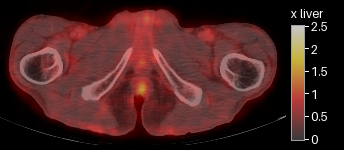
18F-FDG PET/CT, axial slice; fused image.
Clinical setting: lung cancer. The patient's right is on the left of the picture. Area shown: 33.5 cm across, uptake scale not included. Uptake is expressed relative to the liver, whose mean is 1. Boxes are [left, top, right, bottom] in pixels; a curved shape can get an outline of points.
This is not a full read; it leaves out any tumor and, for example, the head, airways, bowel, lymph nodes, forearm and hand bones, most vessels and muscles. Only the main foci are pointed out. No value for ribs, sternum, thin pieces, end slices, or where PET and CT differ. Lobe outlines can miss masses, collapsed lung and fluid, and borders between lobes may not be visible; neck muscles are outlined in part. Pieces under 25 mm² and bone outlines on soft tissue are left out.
Pelvic level.
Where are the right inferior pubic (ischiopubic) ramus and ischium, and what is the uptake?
Outline 129,48 132,48 129,57 111,87 96,100 84,99 83,87 112,71; mean uptake 0.4 times the liver's.
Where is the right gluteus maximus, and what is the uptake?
At [41, 89, 114, 130]; mean uptake 0.4 times the liver's.
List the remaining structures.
Right femur: [19, 47, 62, 84]; mean uptake 0.3 times the liver's
Right iliopsoas: [53, 37, 68, 52]
Left inferior pubic (ischiopubic) ramus and ischium: outline 152,48 162,55 181,79 201,90 201,97 196,105 191,106 176,95; mean uptake 0.4 times the liver's
Left gluteus maximus: [164, 95, 239, 133]; mean uptake 0.4 times the liver's
Left iliopsoas: [215, 40, 231, 55]
Left femur: [220, 53, 264, 91]; mean uptake 0.2 times the liver's